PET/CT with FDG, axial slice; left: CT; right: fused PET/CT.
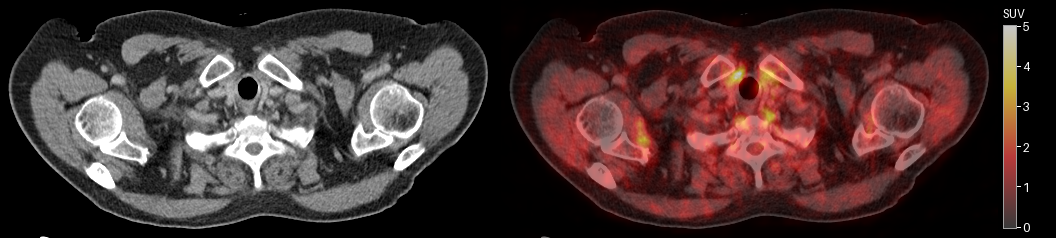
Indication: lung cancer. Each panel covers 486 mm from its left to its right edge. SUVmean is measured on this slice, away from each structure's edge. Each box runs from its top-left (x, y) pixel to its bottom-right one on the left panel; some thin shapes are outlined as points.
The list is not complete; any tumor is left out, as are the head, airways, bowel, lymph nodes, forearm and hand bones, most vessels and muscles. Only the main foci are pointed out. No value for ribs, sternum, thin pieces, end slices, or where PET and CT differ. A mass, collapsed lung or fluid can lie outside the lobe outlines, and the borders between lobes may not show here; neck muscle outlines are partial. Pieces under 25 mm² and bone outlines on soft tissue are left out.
The slice passes through the thoracic inlet.
[{"structure": "left thyroid lobe", "location": "(248, 74) to (269, 102)"}, {"structure": "right thyroid lobe", "location": "(225, 78) to (237, 101)"}, {"structure": "left deep back muscles", "location": "(262, 156) to (292, 186)", "uptake": "SUVmean about 1.2"}, {"structure": "right deep back muscles", "location": "(216, 161) to (249, 187)", "uptake": "SUVmean about 1.3"}, {"structure": "left clavicle", "location": "(259, 55) to (303, 90)", "uptake": "SUVmean about 1.5"}, {"structure": "right clavicle", "location": "(198, 56) to (232, 86)", "uptake": "SUVmean about 1.4"}, {"structure": "left humerus", "location": "(370, 84) to (423, 139)", "uptake": "SUVmean about 0.8"}, {"structure": "right humerus", "location": "(74, 96) to (122, 146)", "uptake": "SUVmean about 0.7"}, {"structure": "left scapula", "location": "(352, 122) to (394, 154) and (395, 144) to (423, 169)", "uptake": "SUVmean about 1.1"}, {"structure": "right scapula", "location": "(100, 131) to (147, 162) and (84, 163) to (113, 187)", "uptake": "SUVmean about 1.3"}, {"structure": "vertebrae (parts of two levels)", "location": "(235, 116) to (266, 129) and outline (247, 133) (267, 133) (273, 141) (294, 150) (292, 154) (275, 152) (265, 157) (258, 165) (258, 186) (255, 172) (246, 161) (224, 155) (225, 148)", "uptake": "SUVmean about 1.4"}, {"structure": "right rib", "location": "(187, 131) to (233, 150)"}, {"structure": "left rib", "location": "(281, 128) to (312, 146)"}]
A focus of increased uptake lies in the lower neck, right of the midline, next to the right thyroid lobe and the right clavicle, at (229, 69) to (242, 81); peak over SUV 5, where the scale ends. There is a focus of increased uptake in the lower neck, near the midline, next to the spine (peak SUV 3.8 in this picture), at (265, 112) to (272, 120). Focal uptake in the lower neck, near the midline, next to the left clavicle and the left thyroid lobe, at (262, 72) to (270, 78): peak SUV 3.3 in this picture.